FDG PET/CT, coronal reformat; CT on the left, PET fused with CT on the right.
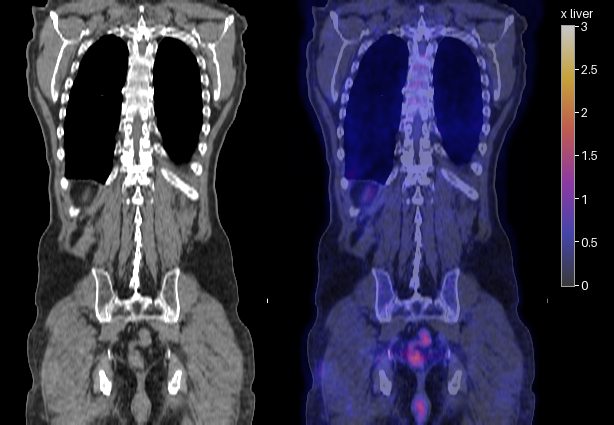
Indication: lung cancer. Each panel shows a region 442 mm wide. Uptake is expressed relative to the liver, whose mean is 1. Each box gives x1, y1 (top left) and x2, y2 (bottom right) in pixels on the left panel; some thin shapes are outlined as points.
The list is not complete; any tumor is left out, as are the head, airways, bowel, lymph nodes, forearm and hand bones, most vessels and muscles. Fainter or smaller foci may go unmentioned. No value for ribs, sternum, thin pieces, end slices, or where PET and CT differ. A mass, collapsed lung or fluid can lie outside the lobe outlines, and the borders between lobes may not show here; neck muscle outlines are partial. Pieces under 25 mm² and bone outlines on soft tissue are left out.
The plane lies in the back part of the trunk.
[{"structure": "left lower lobe", "location": "x1=153 y1=41 x2=202 y2=161", "uptake": "mean uptake 0.4 times the liver's"}, {"structure": "right lower lobe", "location": "x1=64 y1=69 x2=125 y2=180", "uptake": "mean uptake 0.4 times the liver's"}, {"structure": "left upper lobe", "location": "outline 165,37 173,37 174,41 181,41 181,43 184,44 184,46 187,47 188,50 190,50 191,55 190,52 186,52 185,49 180,49 180,47 175,46 174,43 166,43"}, {"structure": "right upper lobe", "location": "x1=72 y1=34 x2=126 y2=90", "uptake": "mean uptake 0.3 times the liver's"}, {"structure": "left deep back muscles", "location": "x1=142 y1=175 x2=187 y2=290 and x1=145 y1=9 x2=165 y2=27", "uptake": "mean uptake 0.3 times the liver's"}, {"structure": "right deep back muscles", "location": "x1=95 y1=191 x2=133 y2=296 and x1=118 y1=9 x2=137 y2=27", "uptake": "mean uptake 0.3 times the liver's"}, {"structure": "left gluteus maximus", "location": "x1=182 y1=297 x2=239 y2=424", "uptake": "mean uptake 0.3 times the liver's"}, {"structure": "right gluteus maximus", "location": "x1=47 y1=300 x2=93 y2=424", "uptake": "mean uptake 0.3 times the liver's"}, {"structure": "left gluteus medius", "location": "x1=179 y1=275 x2=200 y2=308", "uptake": "mean uptake 0.2 times the liver's"}, {"structure": "right gluteus medius", "location": "x1=74 y1=275 x2=94 y2=302"}, {"structure": "left ilium", "location": "x1=161 y1=269 x2=178 y2=321", "uptake": "mean uptake 0.6 times the liver's"}, {"structure": "left ischium", "location": "x1=167 y1=369 x2=180 y2=393", "uptake": "mean uptake 0.3 times the liver's"}, {"structure": "right ilium", "location": "x1=91 y1=269 x2=113 y2=321", "uptake": "mean uptake 0.6 times the liver's"}, {"structure": "right ischium", "location": "x1=99 y1=369 x2=110 y2=393", "uptake": "mean uptake 0.3 times the liver's"}, {"structure": "sacrum", "location": "x1=109 y1=281 x2=166 y2=321", "uptake": "mean uptake 0.5 times the liver's"}, {"structure": "left scapula", "location": "outline 230,16 232,16 231,24 226,28 222,40 214,47 219,69 219,96 218,99 214,99 214,91 217,90 218,86 214,56 208,46 199,46 197,37 192,31 196,31 201,44 214,44 215,41 219,40 225,27 226,19 229,19"}, {"structure": "right scapula", "location": "outline 50,12 55,12 58,30 66,41 75,41 82,31 86,31 87,28 88,31 88,33 84,33 80,37 77,43 68,43 67,46 63,47 55,72 54,90 57,94 56,99 53,99 51,93 51,81 60,50 62,49 62,37 59,36 54,27"}, {"structure": "vertebrae (parts of 16 levels)", "location": "x1=139 y1=6 x2=143 y2=11 and x1=138 y1=16 x2=144 y2=27 and x1=122 y1=25 x2=162 y2=36 and x1=131 y1=37 x2=151 y2=61 and x1=128 y1=62 x2=149 y2=77 and x1=126 y1=78 x2=149 y2=93 and x1=126 y1=94 x2=149 y2=108 and x1=125 y1=109 x2=136 y2=121 and x1=139 y1=109 x2=147 y2=121 and x1=142 y1=122 x2=148 y2=136 and x1=125 y1=125 x2=131 y2=136 and x1=139 y1=137 x2=151 y2=161 and x1=121 y1=141 x2=132 y2=158 and x1=120 y1=159 x2=153 y2=183 and x1=122 y1=178 x2=126 y2=190 and x1=148 y1=178 x2=153 y2=190 and x1=132 y1=187 x2=143 y2=202 and x1=134 y1=206 x2=141 y2=224 and x1=135 y1=225 x2=140 y2=243 and x1=135 y1=244 x2=140 y2=261 and x1=133 y1=262 x2=138 y2=277", "uptake": "mean uptake 0.7 times the liver's"}, {"structure": "right ribs", "location": "x1=109 y1=28 x2=120 y2=33 and x1=78 y1=41 x2=90 y2=55 and x1=128 y1=41 x2=131 y2=49 and x1=71 y1=62 x2=78 y2=71 and x1=65 y1=78 x2=72 y2=90 and x1=62 y1=94 x2=67 y2=102 and x1=122 y1=103 x2=125 y2=115 and x1=60 y1=109 x2=65 y2=118 and x1=120 y1=119 x2=125 y2=130 and x1=57 y1=128 x2=62 y2=136 and x1=115 y1=144 x2=120 y2=152 and x1=57 y1=150 x2=63 y2=158 and x1=107 y1=169 x2=116 y2=183 and x1=62 y1=178 x2=66 y2=186 and x1=70 y1=206 x2=77 y2=215"}, {"structure": "left ribs", "location": "outline 166,28 172,28 173,31 181,31 182,34 188,34 191,40 195,41 196,46 191,46 191,44 186,43 185,40 180,40 179,36 170,36 169,33 167,36 163,36 163,31 165,31 and x1=152 y1=44 x2=156 y2=52 and x1=197 y1=56 x2=204 y2=68 and x1=201 y1=75 x2=207 y2=83 and x1=202 y1=91 x2=208 y2=102 and x1=150 y1=91 x2=153 y2=102 and x1=203 y1=106 x2=209 y2=118 and x1=149 y1=106 x2=153 y2=118 and x1=148 y1=119 x2=156 y2=133 and x1=203 y1=125 x2=208 y2=133 and x1=199 y1=144 x2=205 y2=155 and x1=154 y1=144 x2=164 y2=155 and x1=192 y1=162 x2=201 y2=174 and outline 161,169 172,172 180,181 184,181 189,187 194,187 197,194 196,199 191,199 184,190 180,190 179,186 175,186 174,183 167,180"}]